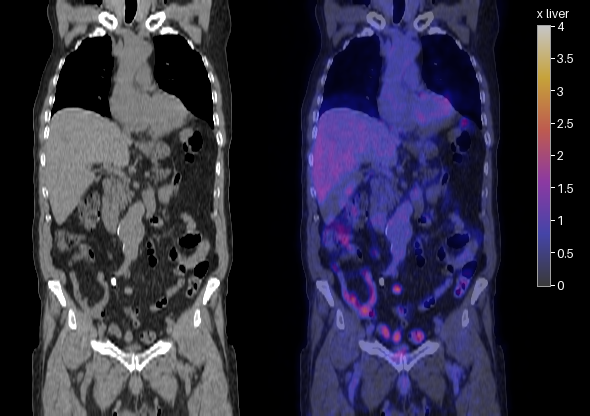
18F-FDG PET/CT, coronal slice; CT on the left, PET fused with CT on the right.
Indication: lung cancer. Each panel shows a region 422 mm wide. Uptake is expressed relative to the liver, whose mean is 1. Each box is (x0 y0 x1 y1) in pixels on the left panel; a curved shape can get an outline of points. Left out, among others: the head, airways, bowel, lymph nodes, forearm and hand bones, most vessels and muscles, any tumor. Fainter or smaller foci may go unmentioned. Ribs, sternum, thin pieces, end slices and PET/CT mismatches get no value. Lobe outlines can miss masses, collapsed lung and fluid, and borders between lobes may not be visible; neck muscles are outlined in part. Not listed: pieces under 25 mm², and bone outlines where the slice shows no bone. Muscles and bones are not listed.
The plane lies in the middle of the trunk.
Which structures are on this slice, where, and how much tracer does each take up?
On this slice:
Urinary bladder: (127 344 140 352)
Liver: (45 106 132 224); mean uptake on this slice 1.0 times the whole liver's mean
Right lower lobe: (52 109 55 115) and (95 109 97 112)
Right middle lobe: (54 88 109 115); mean uptake 0.5 times the liver's
Left upper lobe: (154 34 212 124); mean uptake 0.3 times the liver's
Right upper lobe: (57 34 113 90); mean uptake 0.2 times the liver's
Pancreas: (110 178 132 212) and (151 166 169 180); mean uptake 0.6 times the liver's
Stomach: (140 141 169 159); mean uptake 0.5 times the liver's
Left thyroid lobe: (136 0 146 21); mean uptake 0.5 times the liver's
Right thyroid lobe: (114 0 124 18); mean uptake 0.6 times the liver's
Myocardium: outline 153,94 174,94 175,97 179,97 187,113 184,124 181,127 171,130 170,133 150,133 147,130 143,116 146,116 150,124 154,125 155,128 168,128 169,125 174,125 180,118 179,109 175,102 172,102 167,96 161,96 160,99 151,99
Right atrium: (109 94 142 130); mean uptake 0.7 times the liver's
Left ventricle: (142 97 179 127); mean uptake 0.9 times the liver's
Aorta: (117 41 150 105) and (119 203 143 259); mean uptake 0.8 times the liver's
Left external iliac or femoral artery: (166 319 174 324)
Right common iliac artery: (116 256 130 274)
Right external iliac or femoral artery: (98 325 105 327)
Left external iliac or femoral vein: (166 325 172 337)
Right external iliac or femoral vein: (98 328 103 337)
Inferior vena cava: (123 128 129 133)
Portal and splenic vein: (103 163 126 177) and (144 172 149 177)
Pulmonary artery: (135 69 149 87); mean uptake 0.8 times the liver's
Increased uptake in or close to the urinary bladder lies at (128 335 130 340); peak uptake 2.2 times the liver's mean.
There is also increased uptake at (128 288 130 290) (peak uptake 2.3 times the liver's mean), outside the named organs.